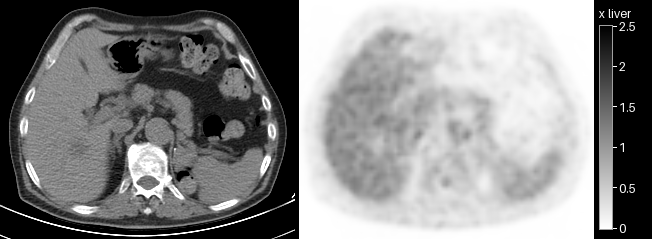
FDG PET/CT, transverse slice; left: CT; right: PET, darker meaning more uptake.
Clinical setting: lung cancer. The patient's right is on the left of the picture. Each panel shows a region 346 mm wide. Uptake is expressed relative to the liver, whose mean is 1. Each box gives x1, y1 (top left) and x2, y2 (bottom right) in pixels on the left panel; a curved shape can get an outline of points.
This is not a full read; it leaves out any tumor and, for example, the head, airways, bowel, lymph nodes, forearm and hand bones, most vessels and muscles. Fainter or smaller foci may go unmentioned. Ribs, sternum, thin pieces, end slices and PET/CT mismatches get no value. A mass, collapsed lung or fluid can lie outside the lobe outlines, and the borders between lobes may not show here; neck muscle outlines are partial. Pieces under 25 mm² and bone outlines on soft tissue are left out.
Abdomen.
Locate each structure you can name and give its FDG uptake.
The right adrenal gland is at x1=109 y1=134 x2=123 y2=156. The liver is at x1=27 y1=28 x2=123 y2=202, here 1.0 times the whole liver's mean. The pancreas is at x1=164 y1=90 x2=191 y2=135 and x1=132 y1=84 x2=159 y2=103 and x1=177 y1=141 x2=195 y2=161 and x1=206 y1=150 x2=227 y2=157, mean uptake 0.7 times the liver's. The spleen is at x1=192 y1=148 x2=262 y2=202, mean uptake 0.8 times the liver's. Stomach, x1=106 y1=35 x2=163 y2=79, mean uptake 0.5 times the liver's. Aorta, x1=145 y1=118 x2=172 y2=144, mean uptake 0.9 times the liver's. Inferior vena cava x1=110 y1=118 x2=132 y2=133: mean uptake 0.8 times the liver's. Portal and splenic vein at x1=95 y1=105 x2=113 y2=121. The left deep back muscles are at x1=152 y1=196 x2=197 y2=217, mean uptake 0.3 times the liver's. Right deep back muscles, x1=102 y1=195 x2=143 y2=215, mean uptake 0.4 times the liver's. The vertebra is at x1=129 y1=147 x2=166 y2=200, mean uptake 0.6 times the liver's. Right ribs at x1=47 y1=57 x2=53 y2=67 and x1=25 y1=88 x2=34 y2=103 and x1=21 y1=118 x2=26 y2=134 and x1=26 y1=162 x2=39 y2=186 and x1=119 y1=180 x2=128 y2=192 and x1=72 y1=206 x2=94 y2=213. The left ribs are at x1=241 y1=58 x2=255 y2=78 and x1=262 y1=96 x2=270 y2=109 and x1=269 y1=124 x2=274 y2=138 and x1=261 y1=156 x2=270 y2=174 and x1=165 y1=180 x2=183 y2=199 and x1=211 y1=200 x2=237 y2=209.